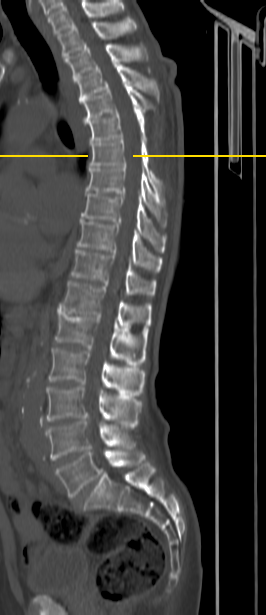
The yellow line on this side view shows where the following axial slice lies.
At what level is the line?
Level: T7.
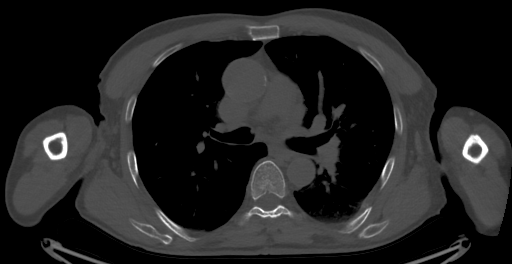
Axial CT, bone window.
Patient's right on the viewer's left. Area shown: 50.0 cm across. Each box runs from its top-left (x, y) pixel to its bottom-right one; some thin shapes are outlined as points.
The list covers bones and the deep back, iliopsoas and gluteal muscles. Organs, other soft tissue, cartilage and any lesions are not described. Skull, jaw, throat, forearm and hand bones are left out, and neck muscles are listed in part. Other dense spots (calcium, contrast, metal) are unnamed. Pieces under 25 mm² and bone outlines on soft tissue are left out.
[{"structure": "T7 vertebra", "location": "(251, 161) to (284, 200) and outline (280, 205) (298, 215) (298, 218) (286, 214) (275, 217) (253, 214) (243, 225) (238, 224) (238, 219) (254, 206) (270, 211)"}, {"structure": "left 4th rib", "location": "(361, 50) to (384, 73)"}, {"structure": "left 5th rib", "location": "(394, 109) to (402, 135)"}, {"structure": "left 6th rib", "location": "(380, 159) to (393, 189)"}, {"structure": "left 7th rib", "location": "(338, 208) to (370, 232)"}, {"structure": "right 4th rib", "location": "(152, 45) to (179, 67)"}, {"structure": "right 5th rib", "location": "(125, 97) to (134, 122)"}, {"structure": "right 6th rib", "location": "(128, 153) to (137, 187)"}, {"structure": "right 7th rib", "location": "(158, 212) to (197, 241)"}, {"structure": "sternum", "location": "(249, 25) to (279, 40)"}, {"structure": "left humerus", "location": "(462, 134) to (488, 163)"}, {"structure": "right humerus", "location": "(43, 131) to (68, 160)"}, {"structure": "left scapula", "location": "(359, 221) to (388, 237)"}, {"structure": "right scapula", "location": "outline (131, 220) (149, 224) (159, 233) (171, 236) (171, 241) (165, 243) (142, 232) (132, 224)"}, {"structure": "left deep back muscles", "location": "(273, 219) to (307, 239)"}, {"structure": "right deep back muscles", "location": "(229, 219) to (265, 240)"}]